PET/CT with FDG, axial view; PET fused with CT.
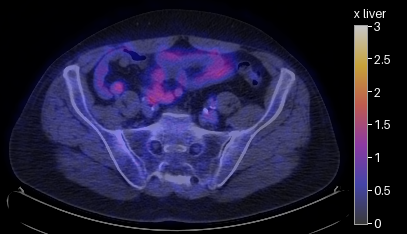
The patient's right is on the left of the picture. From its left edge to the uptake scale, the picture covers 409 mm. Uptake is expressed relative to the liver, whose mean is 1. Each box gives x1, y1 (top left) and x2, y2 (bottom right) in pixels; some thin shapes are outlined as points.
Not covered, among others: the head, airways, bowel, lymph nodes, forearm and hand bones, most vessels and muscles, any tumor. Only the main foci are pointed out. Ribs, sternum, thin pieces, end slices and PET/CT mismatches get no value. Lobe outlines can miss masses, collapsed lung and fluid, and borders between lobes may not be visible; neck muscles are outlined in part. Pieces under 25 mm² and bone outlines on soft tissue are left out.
Pelvis.
The left iliac artery is at x1=208 y1=100 x2=215 y2=108. The right iliac artery is at x1=142 y1=97 x2=148 y2=103. Left iliac vein: x1=204 y1=111 x2=217 y2=122. Right iliac vein at x1=141 y1=104 x2=151 y2=115. Left deep back muscles: x1=183 y1=187 x2=204 y2=196. Right deep back muscles x1=147 y1=179 x2=170 y2=195: mean uptake 0.4 times the liver's. The left gluteus maximus is at x1=219 y1=156 x2=295 y2=200, mean uptake 0.2 times the liver's. Right gluteus maximus x1=55 y1=151 x2=128 y2=198: mean uptake 0.3 times the liver's. Left gluteus medius, outline 300,92 307,98 307,131 304,139 249,165 242,165 250,148 289,116 295,97, mean uptake 0.3 times the liver's. Right gluteus medius x1=41 y1=95 x2=107 y2=162: mean uptake 0.4 times the liver's. Left gluteus minimus: outline 288,104 290,106 289,111 284,119 270,131 258,136 260,131 271,123. Right gluteus minimus: outline 61,84 64,86 67,96 82,122 74,117 68,110 61,94. Left iliopsoas x1=215 y1=80 x2=276 y2=128: mean uptake 0.2 times the liver's. Right iliopsoas, x1=83 y1=88 x2=139 y2=127, mean uptake 0.4 times the liver's. Left ilium, outline 282,69 292,72 294,80 280,112 253,136 226,180 213,187 220,158 230,140 229,134 232,131 245,130 261,119 271,103, mean uptake 0.4 times the liver's. The right ilium is at outline 72,65 78,67 87,110 106,129 121,130 124,145 139,167 143,187 137,188 123,177 99,134 73,107 63,76 65,68, mean uptake 0.5 times the liver's. The sacrum is at x1=122 y1=113 x2=229 y2=185, mean uptake 0.5 times the liver's.